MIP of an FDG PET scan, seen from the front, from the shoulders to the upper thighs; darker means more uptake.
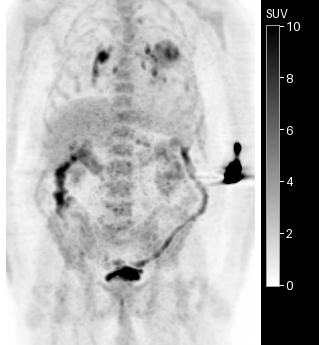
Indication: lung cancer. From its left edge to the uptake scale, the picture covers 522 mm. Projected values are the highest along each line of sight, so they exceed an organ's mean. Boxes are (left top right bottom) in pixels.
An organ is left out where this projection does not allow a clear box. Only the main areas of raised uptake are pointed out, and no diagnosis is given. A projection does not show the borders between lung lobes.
Organs that stand out:
- Liver: (40 96 146 179); projected value about SUV 3.1
- Right kidney: (56 131 100 188); peak SUV 6.4 in this picture
- Left kidney: (147 142 189 203); peak SUV 6.0 in this picture
- Urinary bladder: (103 263 143 290); peak over SUV 10, where the scale ends
An area of increased uptake lies in the left arm or shoulder, covering (219 142 251 185); peak over SUV 10, where the scale ends. Increased uptake in the right lung field, in or next to the right upper lobe covers (90 44 112 85) (peak over SUV 10, where the scale ends). Increased uptake in the chest, left of the midline covers (148 40 181 79) (peak SUV 8.7 in this picture). There is a focus of increased uptake in the chest, right of the midline (peak SUV 6.5 in this picture), at (111 64 118 75). Focal uptake in the chest, left of the midline, at (140 59 146 71): peak SUV 5.3 in this picture. Focal uptake in the chest, left of the midline, at (148 73 166 86): peak SUV 5.0 in this picture.
Further areas of uptake project over the abdomen or pelvis at (51 161 72 219), (132 187 208 267), (67 145 104 174), (169 137 181 147), (111 259 121 266) and (118 296 124 309); highest among them: peak over SUV 10, where the scale ends.